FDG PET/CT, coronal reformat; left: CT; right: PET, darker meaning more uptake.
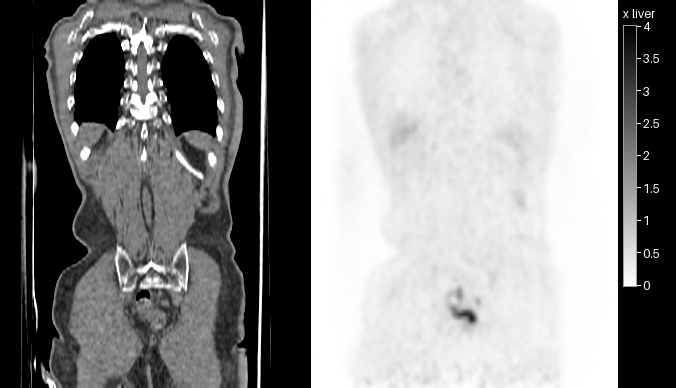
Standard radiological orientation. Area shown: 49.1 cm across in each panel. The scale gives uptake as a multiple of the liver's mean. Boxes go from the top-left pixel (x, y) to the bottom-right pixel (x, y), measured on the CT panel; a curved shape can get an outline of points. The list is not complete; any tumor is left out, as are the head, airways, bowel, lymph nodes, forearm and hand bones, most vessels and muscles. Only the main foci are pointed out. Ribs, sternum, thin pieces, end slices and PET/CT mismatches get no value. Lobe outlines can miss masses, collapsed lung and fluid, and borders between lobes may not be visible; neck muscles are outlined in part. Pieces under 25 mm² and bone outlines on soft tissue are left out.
The plane lies in the back part of the trunk.
Liver, (81, 122) to (103, 143), here 1.1 times the whole liver's mean. The left lower lobe is at (161, 38) to (216, 134), mean uptake 0.3 times the liver's. Right lower lobe, (74, 34) to (123, 127), mean uptake 0.3 times the liver's. Spleen, (185, 131) to (211, 149), mean uptake 0.7 times the liver's. Left deep back muscles (148, 128) to (191, 262) and (147, 16) to (163, 33): mean uptake 0.3 times the liver's. Right deep back muscles, (99, 128) to (148, 265) and (121, 13) to (140, 30), mean uptake 0.4 times the liver's. The left gluteus maximus is at (160, 253) to (218, 387), mean uptake 0.3 times the liver's. Right gluteus maximus (73, 253) to (137, 387): mean uptake 0.3 times the liver's. Left ilium (172, 244) to (188, 287): mean uptake 0.5 times the liver's. The right ilium is at (115, 247) to (130, 281), mean uptake 0.4 times the liver's. Sacrum (123, 260) to (181, 290): mean uptake 0.4 times the liver's. The left scapula is at outline (193, 16) (199, 16) (201, 24) (204, 25) (205, 28) (209, 28) (210, 31) (214, 31) (217, 38) (216, 46) (214, 43) (212, 43) (209, 31) (203, 30) (203, 28) (200, 27) (198, 19) (193, 18). Right scapula: outline (86, 13) (92, 13) (91, 18) (85, 19) (82, 27) (80, 27) (77, 31) (74, 40) (71, 40) (70, 43) (68, 43) (68, 38) (70, 37) (71, 31) (76, 30) (78, 25) (80, 25) (83, 21). Vertebrae (parts of 8 levels), (141, 25) to (145, 33) and (122, 25) to (151, 43) and (155, 28) to (163, 37) and (131, 41) to (138, 52) and (144, 41) to (153, 52) and (132, 66) to (136, 74) and (147, 66) to (151, 74) and (132, 81) to (137, 90) and (147, 81) to (152, 90) and (126, 94) to (160, 118) and (127, 119) to (134, 127) and (153, 119) to (161, 127) and (141, 122) to (146, 137) and (141, 147) to (146, 159), mean uptake 0.4 times the liver's. The right ribs are at outline (106, 22) (119, 22) (120, 30) (104, 30) (103, 33) (95, 33) (94, 37) (87, 37) (81, 43) (86, 31) (102, 28) and (122, 41) to (129, 52) and (73, 53) to (81, 65) and (126, 59) to (132, 68) and (70, 72) to (75, 83) and (125, 75) to (131, 87) and (121, 94) to (128, 105) and (68, 97) to (73, 109) and (116, 119) to (125, 127) and (72, 122) to (77, 134) and (81, 147) to (88, 159). The left ribs are at (166, 25) to (201, 40) and (158, 41) to (166, 52) and (204, 50) to (212, 62) and (152, 59) to (158, 68) and (212, 75) to (218, 87) and (153, 75) to (162, 83) and (159, 91) to (166, 102) and (218, 100) to (223, 112) and (163, 113) to (170, 124) and (217, 125) to (222, 140) and outline (176, 150) (181, 153) (183, 159) (186, 163) (188, 163) (190, 168) (194, 169) (195, 172) (200, 172) (202, 177) (196, 177) (192, 171) (188, 171) (188, 169) (182, 165) (180, 160) (177, 159) and (209, 153) to (215, 165).
Further areas of uptake in the abdomen or pelvis: (143, 310) to (164, 321); peak uptake 3.6 times the liver's mean.